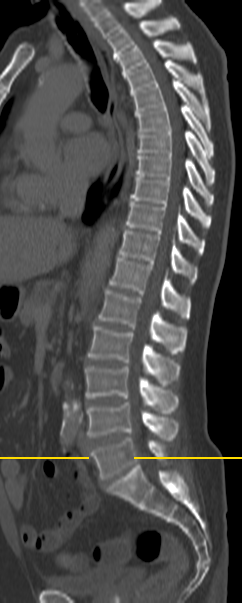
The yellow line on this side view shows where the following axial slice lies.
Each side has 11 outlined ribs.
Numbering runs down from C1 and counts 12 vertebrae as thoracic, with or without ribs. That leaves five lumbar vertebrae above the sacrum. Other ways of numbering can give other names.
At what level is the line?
The slice is at L5.
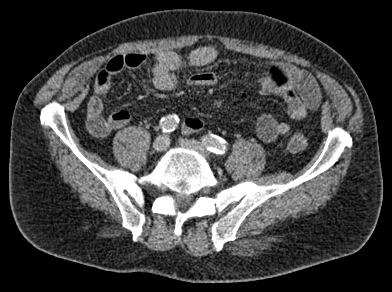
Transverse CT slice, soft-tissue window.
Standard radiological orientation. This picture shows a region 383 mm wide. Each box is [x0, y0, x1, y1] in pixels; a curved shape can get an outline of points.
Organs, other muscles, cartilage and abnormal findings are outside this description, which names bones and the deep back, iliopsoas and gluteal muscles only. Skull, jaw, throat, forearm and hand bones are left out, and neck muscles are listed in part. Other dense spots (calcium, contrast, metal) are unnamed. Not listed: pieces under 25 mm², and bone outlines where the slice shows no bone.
[{"structure": "L5 vertebra", "location": "[139, 149, 215, 192] and [190, 202, 211, 215] and [156, 201, 172, 214] and [175, 213, 186, 234]"}, {"structure": "left hip bone", "location": "outline 336,127 341,127 350,136 352,145 343,150 335,163 326,171 271,195 251,209 238,225 234,240 225,241 218,251 213,243 213,225 244,200 248,185 269,187 297,179 321,157 328,135"}, {"structure": "right hip bone", "location": "outline 52,101 63,107 66,129 78,151 101,169 123,173 121,192 143,216 140,234 135,240 132,232 122,226 121,212 106,185 46,123 41,123 41,109"}, {"structure": "sacrum", "location": "[205, 184, 247, 209] and [122, 173, 143, 203]"}, {"structure": "left deep back muscles", "location": "[184, 221, 210, 253]"}, {"structure": "right deep back muscles", "location": "[144, 214, 173, 247]"}, {"structure": "left gluteus maximus", "location": "[240, 236, 276, 252]"}, {"structure": "right gluteus maximus", "location": "[101, 228, 119, 235]"}, {"structure": "left gluteus medius", "location": "outline 343,157 347,159 347,169 336,192 322,206 263,232 244,230 247,219 258,208 316,179"}, {"structure": "right gluteus medius", "location": "outline 47,133 54,134 62,146 99,180 116,204 117,216 87,203 67,183 50,155"}, {"structure": "left iliopsoas", "location": "[226, 140, 320, 183]"}, {"structure": "right psoas", "location": "[114, 127, 148, 167]"}, {"structure": "right iliacus", "location": "[81, 148, 111, 167]"}]